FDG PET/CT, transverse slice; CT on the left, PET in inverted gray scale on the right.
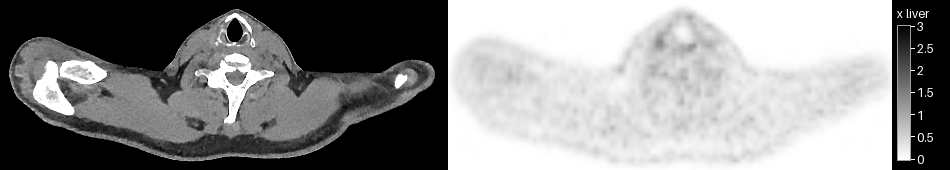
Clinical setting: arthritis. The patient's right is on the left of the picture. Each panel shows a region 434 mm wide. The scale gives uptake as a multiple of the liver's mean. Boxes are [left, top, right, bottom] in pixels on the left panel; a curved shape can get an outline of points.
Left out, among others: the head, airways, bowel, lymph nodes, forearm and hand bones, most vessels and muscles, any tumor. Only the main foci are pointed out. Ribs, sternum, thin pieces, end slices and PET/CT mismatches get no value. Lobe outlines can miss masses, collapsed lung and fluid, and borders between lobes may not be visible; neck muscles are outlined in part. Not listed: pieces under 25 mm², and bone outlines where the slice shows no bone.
Lower neck.
On this slice:
Left deep back muscles (part): [240, 98, 265, 128]; mean uptake 0.4 times the liver's
Right deep back muscles (part): [200, 94, 223, 125]; mean uptake 0.4 times the liver's
Left clavicle: [386, 68, 408, 90]
Right clavicle: [61, 60, 111, 82]; mean uptake 0.3 times the liver's
Right scapula: [36, 62, 78, 119]; mean uptake 0.4 times the liver's
Vertebrae (parts of two levels): [227, 53, 247, 61] and outline 222,60 233,67 250,63 254,71 272,71 275,75 260,79 258,85 247,91 238,107 231,110 227,94 221,89 210,89 207,77 194,73 198,70 215,71; mean uptake 0.6 times the liver's